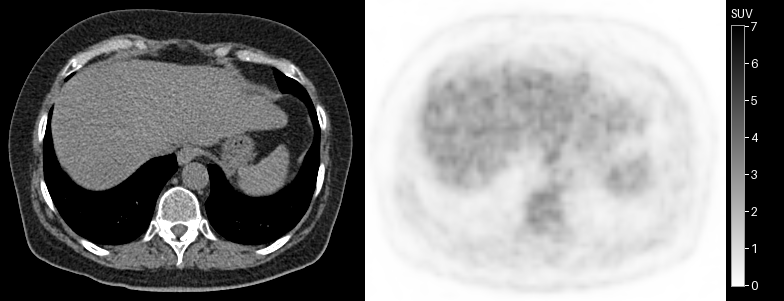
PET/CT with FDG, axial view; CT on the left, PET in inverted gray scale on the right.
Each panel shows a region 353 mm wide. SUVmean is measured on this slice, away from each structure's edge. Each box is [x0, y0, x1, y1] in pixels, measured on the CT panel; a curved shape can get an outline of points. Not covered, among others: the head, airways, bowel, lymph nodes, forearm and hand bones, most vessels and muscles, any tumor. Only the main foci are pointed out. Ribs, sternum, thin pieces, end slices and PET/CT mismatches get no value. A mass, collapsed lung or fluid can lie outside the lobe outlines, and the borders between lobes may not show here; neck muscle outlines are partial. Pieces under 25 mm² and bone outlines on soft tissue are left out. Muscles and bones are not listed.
Lower chest and upper abdomen.
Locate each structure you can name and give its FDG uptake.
Outlined structures:
Liver: [51, 59, 284, 190]; SUVmean 2.2
Left lower lobe: outline 308,96 318,119 319,160 315,187 304,214 284,234 265,243 245,244 223,237 209,221 206,212 206,201 211,194 209,164 215,165 228,187 243,198 272,198 289,188 303,169 316,135 310,107 303,100; SUVmean 0.6, well below the liver
Right lower lobe: outline 48,119 51,152 59,170 72,184 89,193 113,190 149,161 175,156 176,169 159,190 150,220 138,237 124,243 96,243 66,223 52,201 43,172 43,139; SUVmean 0.6, well below the liver
Left upper lobe: [274, 70, 307, 98]
Spleen: [237, 144, 289, 195]; SUVmean 2.0, similar to the liver
Stomach: [220, 131, 253, 172]; SUVmean 1.7, below the liver
Aorta: [182, 162, 208, 189]; SUVmean 1.7, below the liver
Inferior vena cava: [148, 139, 172, 155]; SUVmean 1.5, below the liver